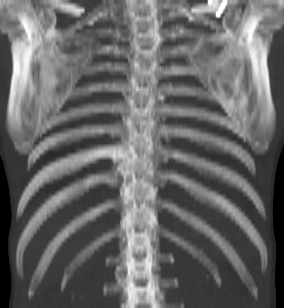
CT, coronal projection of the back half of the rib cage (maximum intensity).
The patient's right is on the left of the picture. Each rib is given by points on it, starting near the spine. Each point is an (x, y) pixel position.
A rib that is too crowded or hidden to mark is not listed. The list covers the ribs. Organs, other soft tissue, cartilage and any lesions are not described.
Right 1st rib: (111, 7) (91, 14)
Left 1st rib: (170, 3) (192, 11)
Right 2nd rib: (113, 18) (74, 28)
Left 2nd rib: (171, 16) (215, 25)
Right 3rd rib: (116, 35) (96, 34)
Left 3rd rib: (174, 35) (195, 32)
Right 4th rib: (115, 51) (95, 54)
Left 4th rib: (175, 52)
Right 5th rib: (115, 68) (94, 68)
Left 5th rib: (173, 71)
Right 6th rib: (113, 87) (92, 88) (71, 95)
Left 6th rib: (171, 89) (192, 89) (211, 99)
Right 7th rib: (111, 107) (90, 110) (69, 115)
Left 7th rib: (169, 110) (190, 111) (210, 118)
Right 8th rib: (110, 129) (89, 130) (68, 137)
Left 8th rib: (168, 130) (189, 133) (209, 141)
Right 9th rib: (109, 151) (88, 155) (67, 164)
Left 9th rib: (167, 151) (188, 157) (208, 168)
Right 10th rib: (108, 177) (87, 182) (67, 195)
Left 10th rib: (166, 174) (187, 183) (209, 197)
Right 11th rib: (108, 204) (88, 216) (67, 231)
Left 11th rib: (167, 204) (188, 217) (209, 232)
Right 12th rib: (109, 235) (89, 250) (69, 270)
Left 12th rib: (168, 234) (189, 247) (210, 266)